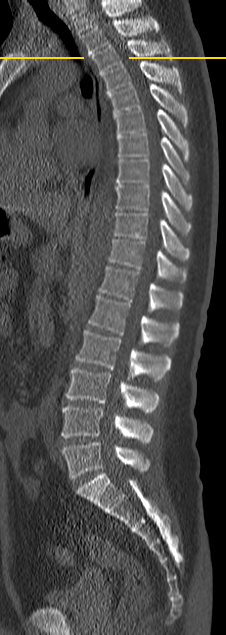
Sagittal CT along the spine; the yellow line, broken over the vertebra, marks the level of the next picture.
The line crosses the T3 vertebral body.
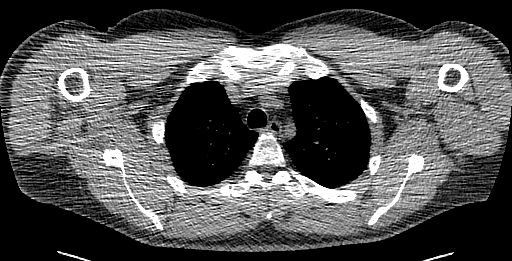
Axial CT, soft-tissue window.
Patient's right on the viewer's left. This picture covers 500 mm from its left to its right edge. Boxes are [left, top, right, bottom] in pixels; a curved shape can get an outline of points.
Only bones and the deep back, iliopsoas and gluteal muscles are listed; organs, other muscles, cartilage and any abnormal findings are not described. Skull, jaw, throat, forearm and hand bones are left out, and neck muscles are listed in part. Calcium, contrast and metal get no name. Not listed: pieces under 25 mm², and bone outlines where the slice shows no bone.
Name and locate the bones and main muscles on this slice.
| Structure | Location |
|---|---|
| T3 vertebra | [251, 135, 283, 165] and [248, 175, 271, 191] and [274, 175, 288, 184] |
| part of T4 | [286, 183, 303, 194] and [231, 183, 248, 194] and [274, 171, 288, 178] and [248, 171, 260, 178] |
| left 1st rib | [309, 57, 328, 79] |
| left 2nd rib | [361, 102, 376, 122] |
| left 3rd rib | [369, 157, 379, 173] |
| left 4th rib | outline 291,172 325,188 350,192 354,194 353,198 338,202 306,192 |
| right 1st rib | [188, 63, 205, 85] |
| right 2nd rib | [154, 125, 163, 142] |
| right 3rd rib | [169, 177, 187, 191] |
| right 4th rib | [216, 184, 230, 195] |
| sternum | [227, 44, 291, 69] |
| left clavicle | [278, 60, 295, 75] |
| right clavicle | [219, 57, 240, 79] |
| left humerus | [438, 63, 467, 92] |
| right humerus | [58, 68, 90, 101] |
| left scapula | outline 415,154 423,158 421,169 408,177 397,200 370,224 369,220 374,213 395,197 406,175 409,159 |
| right scapula | outline 106,149 120,151 125,180 130,191 144,209 157,217 160,228 134,201 120,169 105,162 103,154 |
| left deep back muscles | [272, 188, 307, 219] |
| right deep back muscles | [224, 188, 262, 221] |